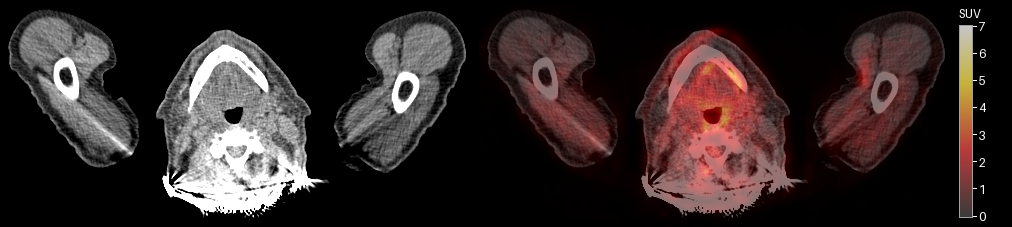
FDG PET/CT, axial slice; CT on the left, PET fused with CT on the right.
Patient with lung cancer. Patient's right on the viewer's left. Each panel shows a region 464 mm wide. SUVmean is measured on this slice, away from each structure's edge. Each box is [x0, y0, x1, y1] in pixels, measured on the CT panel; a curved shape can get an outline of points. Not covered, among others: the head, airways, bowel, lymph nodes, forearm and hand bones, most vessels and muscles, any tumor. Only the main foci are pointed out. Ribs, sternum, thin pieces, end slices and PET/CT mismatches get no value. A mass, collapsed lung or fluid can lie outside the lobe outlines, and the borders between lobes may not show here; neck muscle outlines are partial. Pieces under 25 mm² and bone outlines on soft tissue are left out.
Level of the upper cervical spine.
[{"structure": "left humerus", "location": "[392, 70, 418, 113]", "uptake": "SUVmean 0.5"}, {"structure": "right humerus", "location": "[54, 57, 78, 99]", "uptake": "SUVmean 0.5"}, {"structure": "cervical vertebra", "location": "[210, 130, 262, 173]", "uptake": "SUVmean 1.8"}]
There is a focus of increased uptake at the level of the upper neck, over 4 cm in front of the spine (peak SUV 4.1 in this picture), at [246, 64, 263, 100]. Focal uptake at the level of the upper neck, near the midline, next to the spine, at [205, 92, 255, 131]: peak SUV 3.9 in this picture. Focal uptake at the level of the upper neck, over 4 cm in front of the spine, near the midline, at [221, 62, 237, 75]: peak SUV 3.7 in this picture. Focal uptake at the level of the upper neck, near the midline, next to the spine, at [223, 167, 230, 173]: peak SUV 3.0 in this picture.